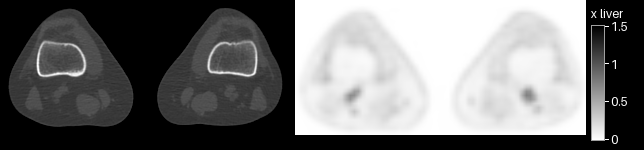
FDG PET/CT, axial view (bone window); CT on the left, PET in inverted gray scale on the right.
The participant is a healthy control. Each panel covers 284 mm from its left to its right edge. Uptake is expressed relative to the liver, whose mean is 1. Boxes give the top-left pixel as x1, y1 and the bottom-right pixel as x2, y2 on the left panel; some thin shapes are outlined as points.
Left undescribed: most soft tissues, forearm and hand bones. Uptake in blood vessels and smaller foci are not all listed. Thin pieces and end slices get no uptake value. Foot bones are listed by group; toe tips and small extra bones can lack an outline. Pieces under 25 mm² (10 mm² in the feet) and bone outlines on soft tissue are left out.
At or near the knees.
| Structure | Location | Uptake |
|---|---|---|
| left femur | x1=206 y1=39 x2=257 y2=76 | mean uptake 0.1 times the liver's |
| right femur | x1=36 y1=40 x2=87 y2=77 | mean uptake 0.1 times the liver's |